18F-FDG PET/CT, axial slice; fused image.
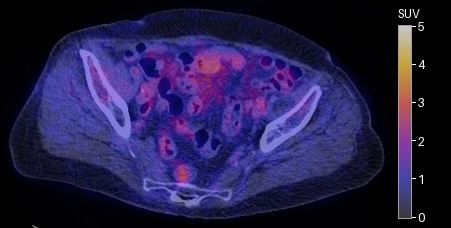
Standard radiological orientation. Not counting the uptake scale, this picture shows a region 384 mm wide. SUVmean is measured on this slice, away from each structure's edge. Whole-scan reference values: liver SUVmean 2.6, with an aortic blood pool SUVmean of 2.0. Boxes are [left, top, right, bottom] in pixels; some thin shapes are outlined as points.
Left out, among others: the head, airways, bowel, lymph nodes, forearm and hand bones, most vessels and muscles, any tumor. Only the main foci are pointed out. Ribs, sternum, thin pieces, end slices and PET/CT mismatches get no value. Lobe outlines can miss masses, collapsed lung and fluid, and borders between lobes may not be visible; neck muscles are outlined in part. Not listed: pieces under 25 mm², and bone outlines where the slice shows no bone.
Pelvis.
Left external iliac artery at [256, 97, 264, 103]. Right iliac artery at [141, 81, 149, 91]. Left external iliac vein: [251, 104, 263, 117]. Right iliac vein at [136, 92, 146, 103]. The left gluteus maximus is at [235, 155, 340, 199], mean SUV 0.6. Right gluteus maximus outline 44,123 97,141 117,152 137,172 141,190 131,188 109,168 50,150 42,137: mean SUV 0.6. Left gluteus medius, [278, 103, 357, 159], mean SUV 0.7. Right gluteus medius, [42, 64, 113, 140], mean SUV 0.9. Left gluteus minimus, outline 333,92 340,95 341,102 323,127 285,144 288,137 306,126 318,113 322,98, mean SUV 0.8. Right gluteus minimus outline 70,57 77,58 80,63 87,91 103,112 106,122 94,117 74,91 67,63: mean SUV 1.0. Left iliopsoas muscle outline 316,76 320,82 287,110 274,117 267,113 265,106 271,97 287,94: mean SUV 0.9. Right iliopsoas muscle, [88, 43, 140, 97], mean SUV 1.2. Left iliac bone outline 313,86 318,86 321,93 303,127 269,151 262,151 261,138 267,124 294,108: mean SUV 1.1. Right iliac bone, outline 82,49 97,58 104,76 126,103 129,115 129,136 126,139 116,131 91,94, mean SUV 1.2. The sacrum is at [144, 178, 230, 205], mean SUV 0.9.